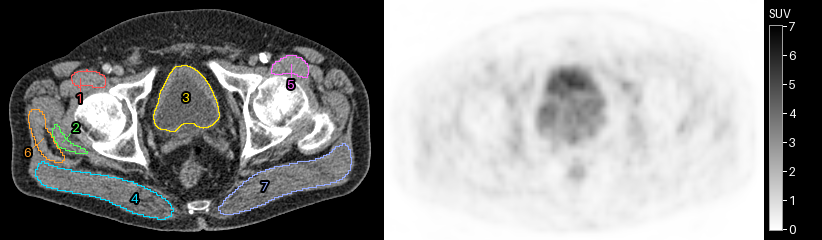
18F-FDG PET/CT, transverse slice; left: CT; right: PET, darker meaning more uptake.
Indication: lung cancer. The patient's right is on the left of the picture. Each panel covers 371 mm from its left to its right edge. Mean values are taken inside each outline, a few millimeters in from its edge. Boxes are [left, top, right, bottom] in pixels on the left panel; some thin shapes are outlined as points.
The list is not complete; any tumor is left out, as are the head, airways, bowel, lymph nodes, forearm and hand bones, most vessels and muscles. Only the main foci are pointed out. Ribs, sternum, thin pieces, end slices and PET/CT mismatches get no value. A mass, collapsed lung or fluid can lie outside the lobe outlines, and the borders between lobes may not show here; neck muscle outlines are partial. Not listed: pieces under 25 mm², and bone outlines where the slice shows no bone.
Pelvic level.
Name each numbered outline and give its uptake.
1: right iliopsoas, SUVmean about 0.8
2: right gluteus minimus
3: urinary bladder, peak SUV 5.5 in this picture
4: right gluteus maximus, SUVmean about 0.6
5: left iliopsoas, SUVmean about 0.8
6: right gluteus medius, SUVmean about 0.9
7: left gluteus maximus, SUVmean about 0.5
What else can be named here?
Left femoral artery: [260, 54, 270, 62]
Right femoral artery: [103, 63, 111, 73]
Left femoral vein: [249, 55, 257, 65]
Right femoral vein: [114, 66, 124, 74]
Left hip bone around the acetabulum: outline 209,61 234,74 259,75 259,88 257,85 250,92 248,107 263,120 282,128 285,126 290,131 287,136 243,159 246,123 242,100 223,87 206,63; SUVmean about 1.2
Right ilium, acetabulum and superior pubic ramus: [94, 69, 156, 165]; SUVmean about 1.2
Coccyx or lowest sacrum: [188, 200, 208, 213]
Left femur: [253, 76, 334, 149]; SUVmean about 0.5
Right femur: [74, 92, 125, 142]; SUVmean about 0.5
Increased uptake in or close to the urinary bladder lies at [165, 72, 203, 94]; peak SUV 5.5 in this picture.